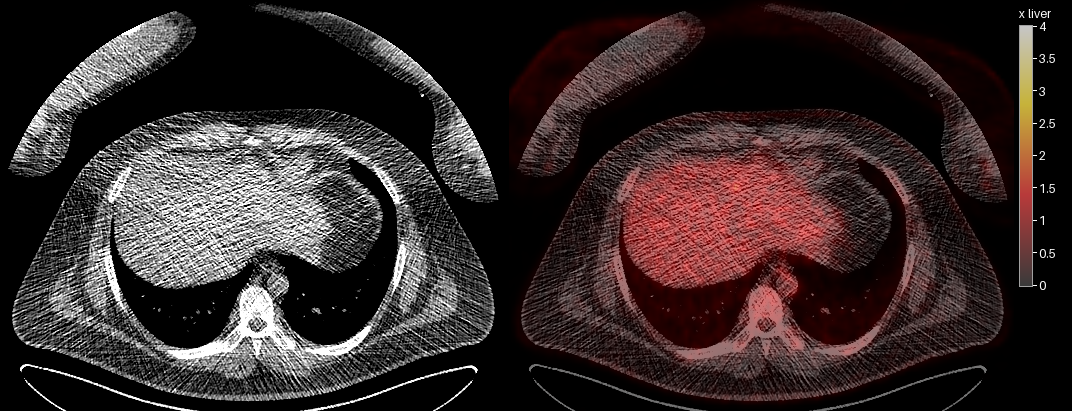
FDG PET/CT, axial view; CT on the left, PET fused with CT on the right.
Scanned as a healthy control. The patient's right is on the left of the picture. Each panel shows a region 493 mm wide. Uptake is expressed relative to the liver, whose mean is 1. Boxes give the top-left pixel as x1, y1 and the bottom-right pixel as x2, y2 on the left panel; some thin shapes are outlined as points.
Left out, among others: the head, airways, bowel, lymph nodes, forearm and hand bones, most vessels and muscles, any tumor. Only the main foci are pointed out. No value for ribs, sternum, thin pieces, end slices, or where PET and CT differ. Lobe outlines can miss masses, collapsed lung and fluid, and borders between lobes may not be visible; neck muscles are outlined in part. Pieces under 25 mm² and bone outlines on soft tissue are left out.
Level of the lung bases and upper abdomen.
On this slice:
Liver: x1=116 y1=156 x2=314 y2=284; here 1.1 times the whole liver's mean
Lower lobe of the left lung: x1=277 y1=193 x2=396 y2=344; about 0.3 x liver
Lower lobe of the right lung: outline 113,224 119,255 139,276 156,285 184,286 228,279 248,263 253,263 253,269 237,293 218,335 198,347 176,347 149,332 129,307 117,279 111,253; about 0.4 x liver
Upper lobe of the left lung: x1=351 y1=161 x2=386 y2=195
Right ventricle: x1=294 y1=167 x2=301 y2=173
Aorta: x1=268 y1=274 x2=288 y2=295; about 0.8 x liver
IVC: x1=215 y1=248 x2=248 y2=275; about 0.9 x liver
Left paraspinal muscles: x1=262 y1=340 x2=306 y2=368; about 0.3 x liver
Right paraspinal muscles: x1=213 y1=340 x2=252 y2=370; about 0.2 x liver
Vertebrae (parts of two levels): x1=224 y1=288 x2=290 y2=351 and x1=253 y1=340 x2=261 y2=353; about 0.9 x liver
Right ribs: x1=110 y1=174 x2=127 y2=197 and outline 105,252 109,254 112,260 112,267 118,284 118,296 123,308 114,296 108,279 107,266 105,265 107,255 and x1=174 y1=339 x2=224 y2=357
Left ribs: x1=378 y1=172 x2=398 y2=202 and x1=393 y1=244 x2=404 y2=291 and outline 367,328 369,330 363,339 344,353 321,354 304,349 341,345